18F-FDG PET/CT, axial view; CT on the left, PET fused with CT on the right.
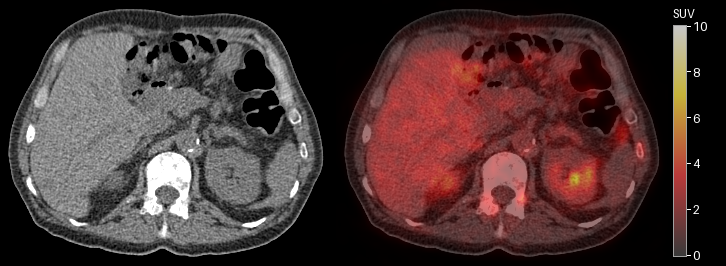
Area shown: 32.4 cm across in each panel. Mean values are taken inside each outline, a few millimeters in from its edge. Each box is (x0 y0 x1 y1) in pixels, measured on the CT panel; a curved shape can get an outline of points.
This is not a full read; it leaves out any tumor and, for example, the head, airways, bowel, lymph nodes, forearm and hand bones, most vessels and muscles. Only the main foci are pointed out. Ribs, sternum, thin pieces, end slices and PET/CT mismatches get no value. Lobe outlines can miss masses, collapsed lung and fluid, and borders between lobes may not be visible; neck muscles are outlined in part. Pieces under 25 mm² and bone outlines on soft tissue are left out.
Abdomen.
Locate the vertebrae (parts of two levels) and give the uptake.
At (141 152 189 217) and (150 204 161 214) and (170 204 178 214); mean SUV 2.1.
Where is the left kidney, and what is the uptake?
At (206 147 260 203); mean SUV 3.1, similar to the liver.
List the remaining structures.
Right adrenal: (129 137 151 159)
Left adrenal: (213 127 223 137)
IVC: (144 109 171 136); mean SUV 1.9, below the liver
Spleen: (266 141 298 205); mean SUV 1.3, below the liver
Left paraspinal muscles: (173 210 232 243); mean SUV 1.1
Right kidney: (104 170 123 189)
Aorta: (175 129 198 151); mean SUV 2.0, below the liver
Left ribs: (292 113 300 123) and (301 143 306 156) and (290 181 297 196) and (244 218 265 226)
Right paraspinal muscles: (101 209 157 240); mean SUV 1.1
Pancreas: (166 90 192 109) and (221 126 245 142); mean SUV 2.2, below the liver
Left psoas muscle: (193 173 197 188)
Right ribs: (27 124 34 142) and (27 177 35 194) and (70 218 84 225)
Liver: (30 33 146 217); mean SUV 2.8
Right psoas muscle: (138 177 141 189)
Increased uptake in or close to the left kidney lies at (231 167 256 189); SUV up to 7.5 here. Increased uptake in or close to the right kidney lies at (107 176 116 188); SUV up to 4.3 here.